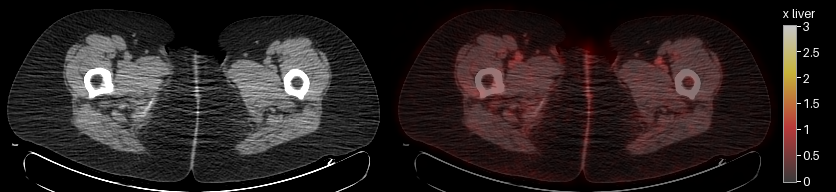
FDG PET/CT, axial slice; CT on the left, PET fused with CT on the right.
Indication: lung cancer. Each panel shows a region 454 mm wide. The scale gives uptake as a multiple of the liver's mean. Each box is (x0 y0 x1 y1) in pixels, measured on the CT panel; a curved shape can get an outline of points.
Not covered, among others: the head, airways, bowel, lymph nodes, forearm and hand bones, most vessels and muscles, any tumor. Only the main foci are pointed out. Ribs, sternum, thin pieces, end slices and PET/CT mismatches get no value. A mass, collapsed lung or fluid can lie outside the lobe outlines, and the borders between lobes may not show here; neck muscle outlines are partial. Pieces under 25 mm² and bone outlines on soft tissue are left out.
Upper thighs.
Structures:
Left gluteus maximus: (239 107 318 154); mean uptake 0.2 times the liver's
Right gluteus maximus: (74 106 140 151); mean uptake 0.2 times the liver's
Right ischium: (142 102 151 114)
Left femur: (284 69 309 98); mean uptake 0.3 times the liver's
Right femur: (84 67 113 97); mean uptake 0.3 times the liver's